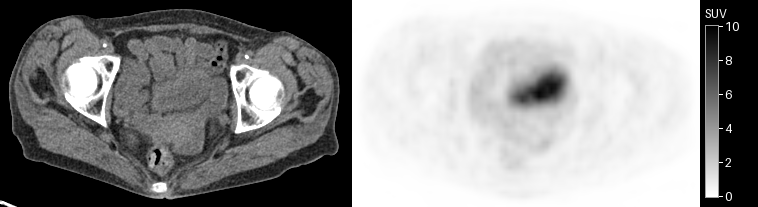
PET/CT with FDG, axial view; left: CT; right: PET, darker meaning more uptake.
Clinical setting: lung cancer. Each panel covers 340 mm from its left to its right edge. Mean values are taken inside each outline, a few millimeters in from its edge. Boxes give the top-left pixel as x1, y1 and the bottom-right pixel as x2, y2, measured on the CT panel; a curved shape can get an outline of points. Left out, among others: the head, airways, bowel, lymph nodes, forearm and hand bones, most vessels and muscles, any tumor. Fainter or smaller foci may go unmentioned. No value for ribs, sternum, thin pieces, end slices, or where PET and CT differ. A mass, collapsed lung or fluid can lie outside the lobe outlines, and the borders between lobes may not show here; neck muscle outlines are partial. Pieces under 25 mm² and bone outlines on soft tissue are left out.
Pelvic level.
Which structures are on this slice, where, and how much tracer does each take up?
[{"structure": "urinary bladder", "location": "x1=151 y1=67 x2=221 y2=111", "uptake": "peak SUV 9.7 in this picture"}, {"structure": "left external iliac or femoral artery", "location": "x1=245 y1=49 x2=253 y2=57"}, {"structure": "right external iliac or femoral artery", "location": "x1=100 y1=40 x2=107 y2=47"}, {"structure": "left external iliac or femoral vein", "location": "x1=235 y1=54 x2=245 y2=64"}, {"structure": "right external iliac or femoral vein", "location": "x1=106 y1=43 x2=113 y2=53"}, {"structure": "left gluteus maximus", "location": "outline 314,120 321,121 321,131 307,144 214,181 189,184 189,174 195,169 231,149 280,129", "uptake": "SUVmean 0.6"}, {"structure": "right gluteus maximus", "location": "outline 25,101 67,118 104,141 112,151 134,166 138,179 126,181 124,177 84,159 46,147 23,116", "uptake": "SUVmean 0.5"}, {"structure": "left gluteus medius", "location": "x1=305 y1=103 x2=316 y2=117 and x1=317 y1=83 x2=321 y2=90"}, {"structure": "right gluteus medius", "location": "x1=22 y1=46 x2=44 y2=99", "uptake": "SUVmean 0.5"}, {"structure": "left gluteus minimus", "location": "x1=294 y1=66 x2=308 y2=102"}, {"structure": "right gluteus minimus", "location": "outline 51,49 53,51 50,63 51,73 54,84 61,92 62,100 58,99 46,85 45,74 42,70 43,58"}, {"structure": "left iliopsoas", "location": "x1=249 y1=43 x2=285 y2=68", "uptake": "SUVmean 0.8"}, {"structure": "right iliopsoas", "location": "x1=69 y1=25 x2=101 y2=54", "uptake": "SUVmean 0.6"}, {"structure": "left hip bone around the acetabulum", "location": "x1=229 y1=65 x2=279 y2=133", "uptake": "SUVmean 0.7"}, {"structure": "right hip bone around the acetabulum", "location": "x1=68 y1=55 x2=119 y2=125", "uptake": "SUVmean 0.8"}, {"structure": "coccyx or lowest sacrum", "location": "x1=152 y1=182 x2=165 y2=191"}, {"structure": "left femur", "location": "x1=249 y1=73 x2=284 y2=111", "uptake": "SUVmean 0.4"}, {"structure": "right femur", "location": "x1=62 y1=61 x2=97 y2=98", "uptake": "SUVmean 0.5"}]